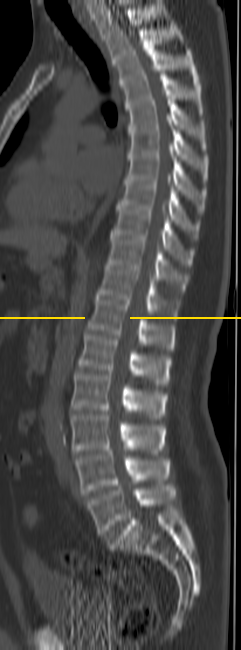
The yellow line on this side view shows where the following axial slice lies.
The line runs through the body of T12.
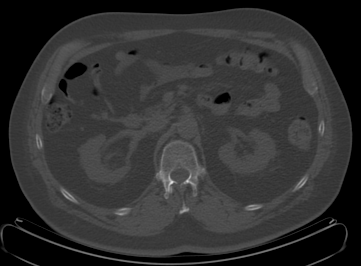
CT, axial slice, bone window.
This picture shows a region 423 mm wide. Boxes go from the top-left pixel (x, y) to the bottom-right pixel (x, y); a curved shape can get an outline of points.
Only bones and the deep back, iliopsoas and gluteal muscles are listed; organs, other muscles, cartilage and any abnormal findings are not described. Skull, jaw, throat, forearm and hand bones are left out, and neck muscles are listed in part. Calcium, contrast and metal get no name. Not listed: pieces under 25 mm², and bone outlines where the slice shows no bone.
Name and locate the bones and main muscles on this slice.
Structures:
Part of T11: (180, 205) to (188, 213)
T12 vertebra: (160, 141) to (199, 198)
Left 8th rib: (309, 87) to (317, 94)
Left 9th rib: (319, 121) to (323, 135)
Left 10th rib: (293, 176) to (307, 191)
Left 11th rib: (244, 205) to (261, 210)
Left 12th rib: (200, 168) to (205, 176)
Right 8th rib: (41, 89) to (50, 102)
Right 9th rib: (36, 135) to (41, 148)
Right 10th rib: (61, 189) to (77, 203)
Right 11th rib: (115, 208) to (130, 215)
Left deep back muscles: (189, 194) to (242, 230)
Right deep back muscles: (120, 196) to (176, 233)